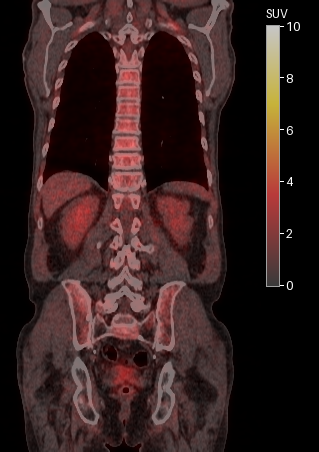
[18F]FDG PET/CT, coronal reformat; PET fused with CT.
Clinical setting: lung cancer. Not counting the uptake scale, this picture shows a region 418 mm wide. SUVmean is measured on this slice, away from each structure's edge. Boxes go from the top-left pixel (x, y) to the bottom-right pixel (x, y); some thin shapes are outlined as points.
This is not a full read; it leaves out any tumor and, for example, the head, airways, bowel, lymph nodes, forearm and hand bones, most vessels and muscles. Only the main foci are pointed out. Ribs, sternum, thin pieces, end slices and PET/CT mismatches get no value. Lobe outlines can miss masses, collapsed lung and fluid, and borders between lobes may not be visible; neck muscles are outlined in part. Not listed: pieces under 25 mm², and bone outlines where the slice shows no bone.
The plane lies in the back part of the trunk.
[{"structure": "left kidney", "location": "(157, 197) to (192, 245)", "uptake": "SUVmean 2.1"}, {"structure": "right kidney", "location": "(60, 195) to (98, 248)", "uptake": "SUVmean 2.4"}, {"structure": "liver", "location": "(41, 171) to (90, 217)", "uptake": "SUVmean 1.7"}, {"structure": "left lower lobe", "location": "(141, 60) to (207, 188)", "uptake": "SUVmean 0.5"}, {"structure": "right lower lobe", "location": "(43, 81) to (115, 188)", "uptake": "SUVmean 0.5"}, {"structure": "left upper lobe", "location": "(144, 32) to (193, 83)", "uptake": "SUVmean 0.7"}, {"structure": "right upper lobe", "location": "(60, 34) to (115, 95)", "uptake": "SUVmean 0.5"}, {"structure": "spleen", "location": "(163, 182) to (208, 200)", "uptake": "SUVmean 1.4"}, {"structure": "left deep back muscles", "location": "(133, 0) to (153, 27) and (138, 272) to (156, 280)", "uptake": "SUVmean 1.0"}, {"structure": "right deep back muscles", "location": "(104, 0) to (125, 29) and (97, 268) to (112, 278)", "uptake": "SUVmean 1.1"}, {"structure": "left gluteus maximus", "location": "outline (218, 353) (223, 362) (223, 380) (225, 383) (223, 384) (220, 410) (214, 427) (211, 429) (209, 451) (190, 451) (189, 443) (192, 437) (203, 427) (206, 416) (218, 397) (215, 388) (210, 385) (203, 372) (205, 360)", "uptake": "SUVmean 0.5"}, {"structure": "right gluteus maximus", "location": "outline (26, 349) (31, 349) (36, 365) (42, 371) (40, 382) (33, 392) (33, 397) (44, 407) (45, 419) (54, 431) (54, 440) (56, 441) (54, 451) (45, 451) (41, 435) (27, 406) (27, 396) (24, 389) (27, 370) (24, 355)", "uptake": "SUVmean 0.5"}, {"structure": "left gluteus medius", "location": "(176, 291) to (214, 363)", "uptake": "SUVmean 0.8"}, {"structure": "right gluteus medius", "location": "(31, 285) to (70, 361)", "uptake": "SUVmean 0.8"}, {"structure": "left psoas", "location": "(143, 206) to (151, 230)"}, {"structure": "right psoas", "location": "(102, 203) to (110, 222)"}, {"structure": "left ilium", "location": "(156, 279) to (185, 350)", "uptake": "SUVmean 1.6"}, {"structure": "left hip bone", "location": "(151, 362) to (174, 425)", "uptake": "SUVmean 0.5"}, {"structure": "right ilium", "location": "(62, 279) to (91, 350)", "uptake": "SUVmean 1.6"}, {"structure": "right hip bone", "location": "(71, 356) to (98, 425)", "uptake": "SUVmean 0.7"}, {"structure": "sacrum", "location": "(91, 298) to (156, 346) and (131, 298) to (148, 310)", "uptake": "SUVmean 1.3"}, {"structure": "left scapula", "location": "outline (212, 0) (225, 0) (227, 7) (220, 9) (209, 30) (214, 80) (208, 95) (206, 95) (206, 90) (212, 80) (210, 43) (203, 33) (190, 27) (190, 24) (194, 26) (205, 25) (212, 12)", "uptake": "SUVmean 0.6"}, {"structure": "right scapula", "location": "outline (41, 0) (48, 0) (50, 4) (49, 16) (50, 22) (53, 26) (64, 26) (65, 24) (70, 23) (70, 25) (62, 31) (61, 29) (57, 29) (54, 32) (47, 47) (47, 59) (45, 64) (45, 83) (48, 88) (47, 95) (45, 84) (43, 82) (43, 69) (45, 63) (46, 47) (51, 37) (51, 30) (43, 16) (43, 13) (38, 7) (38, 2) (40, 2)", "uptake": "SUVmean 0.4"}, {"structure": "vertebrae (parts of 17 levels)", "location": "(127, 0) to (131, 7) and (126, 13) to (131, 22) and (145, 19) to (150, 27) and (105, 21) to (109, 27) and (118, 24) to (137, 35) and (113, 36) to (124, 44) and (131, 36) to (142, 42) and (118, 51) to (139, 67) and (116, 69) to (139, 85) and (116, 86) to (139, 100) and (116, 103) to (139, 117) and (113, 118) to (139, 134) and (113, 137) to (139, 151) and (112, 154) to (140, 170) and (111, 173) to (142, 190) and (112, 193) to (123, 207) and (127, 193) to (138, 207) and (110, 218) to (120, 233) and (132, 218) to (139, 233) and (109, 234) to (117, 248) and (120, 236) to (120, 245) and (134, 236) to (152, 252) and (97, 242) to (101, 247) and (114, 244) to (134, 267) and (109, 259) to (112, 267) and (135, 259) to (139, 269) and (111, 266) to (137, 288) and (107, 281) to (109, 286) and (138, 281) to (141, 290) and (109, 285) to (139, 301)", "uptake": "SUVmean 2.3"}, {"structure": "right ribs", "location": "(79, 23) to (92, 31) and (104, 34) to (110, 38) and (64, 41) to (76, 52) and (113, 47) to (118, 57) and (57, 60) to (66, 70) and (115, 64) to (117, 72) and (55, 79) to (61, 89) and (53, 98) to (59, 110) and (48, 118) to (53, 130) and (43, 144) to (47, 157) and (37, 176) to (40, 190) and (109, 176) to (111, 185) and (37, 218) to (40, 228)"}, {"structure": "left ribs", "location": "(162, 24) to (173, 27) and (144, 32) to (151, 38) and (178, 36) to (190, 48) and (138, 47) to (143, 57) and (188, 54) to (197, 63) and (193, 71) to (199, 82) and (196, 90) to (200, 102) and (198, 113) to (203, 125) and (201, 139) to (206, 151) and (207, 171) to (211, 185) and (141, 178) to (145, 187) and (209, 216) to (211, 226)"}]